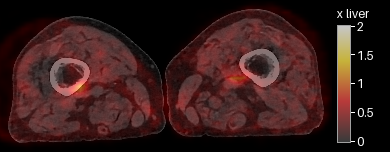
PET/CT with FDG, transverse slice; PET fused with CT.
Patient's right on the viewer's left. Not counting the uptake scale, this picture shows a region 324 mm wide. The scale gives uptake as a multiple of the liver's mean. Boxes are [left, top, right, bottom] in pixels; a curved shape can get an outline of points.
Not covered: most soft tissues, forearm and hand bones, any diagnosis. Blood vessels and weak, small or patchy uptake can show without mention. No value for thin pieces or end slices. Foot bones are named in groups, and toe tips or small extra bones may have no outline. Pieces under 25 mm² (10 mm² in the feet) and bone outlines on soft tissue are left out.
Thighs.
The left femur is at [240, 48, 280, 87], about 0.1 x liver. Right femur, [49, 57, 90, 95], about 0.2 x liver outside the focus.
There is a focus of increased uptake at the edge of the right femur (up to 1.2 x liver), at [72, 83, 85, 92]. A blood vessel, other physiologic uptake, inflammation or a lesion can look like this.